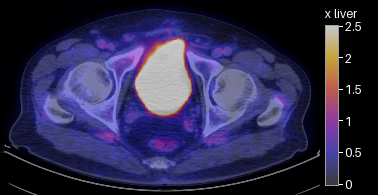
PET/CT with FDG, axial slice; fused image.
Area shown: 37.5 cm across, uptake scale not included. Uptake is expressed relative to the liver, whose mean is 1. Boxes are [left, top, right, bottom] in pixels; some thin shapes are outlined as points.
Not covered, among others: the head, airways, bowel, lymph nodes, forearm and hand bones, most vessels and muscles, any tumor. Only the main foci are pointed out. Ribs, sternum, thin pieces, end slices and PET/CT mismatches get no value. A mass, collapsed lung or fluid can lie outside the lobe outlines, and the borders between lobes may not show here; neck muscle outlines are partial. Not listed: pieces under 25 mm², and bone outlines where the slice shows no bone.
Pelvic level.
Structures:
Urinary bladder: [134, 41, 187, 108]; peak above 2.5 times the liver's mean, the top of the scale
Left femoral artery: [223, 47, 231, 55]
Right femoral artery: [97, 39, 105, 48]
Left femoral vein: [211, 48, 222, 57]
Right femoral vein: [106, 43, 114, 50]
Left gluteus maximus: [179, 128, 282, 171]; mean uptake 0.3 times the liver's
Right gluteus maximus: outline 42,123 89,135 118,147 135,159 140,169 132,172 64,151 41,133; mean uptake 0.3 times the liver's
Right gluteus medius: [37, 91, 44, 104]
Left iliopsoas: [232, 51, 261, 69]; mean uptake 0.3 times the liver's
Right iliopsoas: [69, 44, 99, 57]; mean uptake 0.4 times the liver's
Left hip bone around the acetabulum: outline 190,52 215,61 223,67 222,73 211,79 208,88 220,102 242,112 235,120 206,136 203,134 206,125 203,83 191,66 188,57; mean uptake 0.5 times the liver's
Right hip bone around the acetabulum: outline 138,48 142,49 140,56 123,76 119,86 114,111 117,127 115,132 88,114 82,105 99,101 114,82 113,73 104,66 104,62; mean uptake 0.6 times the liver's
Coccyx or lowest sacrum: [149, 158, 169, 168]
Left femur: [212, 69, 258, 112] and [259, 97, 282, 124]; mean uptake 0.2 times the liver's
Right femur: [62, 62, 111, 105] and [44, 96, 70, 122]; mean uptake 0.3 times the liver's